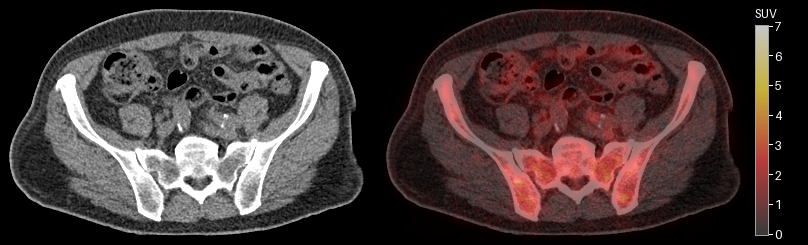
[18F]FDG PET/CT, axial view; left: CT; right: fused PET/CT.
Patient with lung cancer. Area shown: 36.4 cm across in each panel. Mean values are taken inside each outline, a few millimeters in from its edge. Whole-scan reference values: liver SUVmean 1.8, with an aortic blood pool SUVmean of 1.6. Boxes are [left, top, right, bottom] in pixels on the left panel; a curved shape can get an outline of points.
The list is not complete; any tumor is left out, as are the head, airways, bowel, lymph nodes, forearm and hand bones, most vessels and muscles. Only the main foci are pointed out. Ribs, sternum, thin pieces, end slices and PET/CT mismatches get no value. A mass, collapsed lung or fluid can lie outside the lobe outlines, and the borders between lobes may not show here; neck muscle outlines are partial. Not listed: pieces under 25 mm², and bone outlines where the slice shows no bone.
Pelvic level.
Anatomy and uptake:
Left iliac artery: [215, 114, 240, 127]
Right iliac artery: [172, 106, 185, 125]
Left iliac vein: [204, 123, 237, 139]
Right iliac vein: [157, 122, 173, 137]
Left paraspinal muscles: [206, 194, 233, 218]; mean SUV 0.6
Right paraspinal muscles: [166, 194, 196, 221]; mean SUV 0.6
Left gluteus maximus: [266, 171, 314, 207]; mean SUV 0.3
Right gluteus maximus: outline 69,177 86,180 125,203 134,212 133,216 118,213 72,190 67,184; mean SUV 0.4
Left gluteus medius: outline 329,88 336,95 337,114 336,131 327,150 282,184 269,187 269,169 278,151 311,124; mean SUV 0.5
Right gluteus medius: outline 49,120 62,122 84,143 117,166 130,183 127,198 117,196 94,179 64,164 52,150 47,137 46,123; mean SUV 0.4
Left iliopsoas muscle: [237, 77, 307, 137]; mean SUV 0.7
Right psoas muscle: [121, 105, 151, 134]; mean SUV 0.6
Right iliacus muscle: outline 87,115 98,125 119,132 124,137 133,138 137,144 123,148 107,142 92,127; mean SUV 0.5
Left iliac bone: outline 314,60 325,63 328,70 320,82 313,108 273,152 260,186 260,204 248,213 240,213 235,204 235,191 241,172 254,158 255,143 270,142 300,114; mean SUV 2.1
Right iliac bone: outline 66,74 74,77 77,99 94,131 121,151 137,149 134,152 137,164 151,175 162,194 159,221 138,211 134,188 114,155 81,133 72,121 57,87 58,80; mean SUV 2.2
Sacrum: [137, 137, 254, 204]; mean SUV 2.3